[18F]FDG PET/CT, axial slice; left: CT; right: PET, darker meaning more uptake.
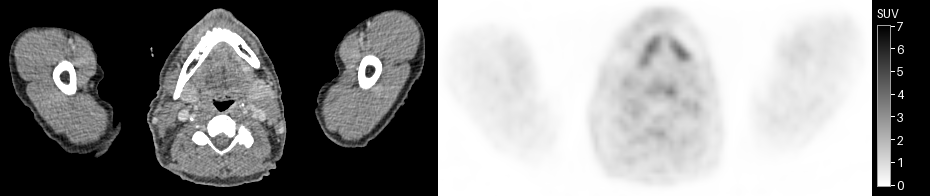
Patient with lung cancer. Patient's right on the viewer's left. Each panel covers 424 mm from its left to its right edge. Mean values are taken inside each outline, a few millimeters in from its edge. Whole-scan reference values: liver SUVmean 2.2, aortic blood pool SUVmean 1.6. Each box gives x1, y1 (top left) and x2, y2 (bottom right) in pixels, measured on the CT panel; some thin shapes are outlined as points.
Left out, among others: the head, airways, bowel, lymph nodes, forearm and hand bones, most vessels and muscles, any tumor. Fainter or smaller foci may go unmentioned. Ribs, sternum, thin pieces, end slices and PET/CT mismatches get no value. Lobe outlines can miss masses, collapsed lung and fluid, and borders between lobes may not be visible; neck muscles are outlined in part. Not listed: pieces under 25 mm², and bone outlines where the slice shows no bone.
Level of the middle cervical spine.
Left humerus, x1=358 y1=55 x2=381 y2=89, SUVmean about 0.6. The right humerus is at x1=53 y1=60 x2=76 y2=95, SUVmean about 0.7. The cervical vertebrae (parts of two levels) are at x1=208 y1=115 x2=233 y2=134 and x1=228 y1=124 x2=235 y2=135 and x1=208 y1=126 x2=213 y2=135 and outline 242,127 243,127 243,128 245,130 246,130 247,132 249,132 250,137 252,138 252,142 247,142 246,143 244,142 242,142 241,143 240,142 236,142 234,143 233,145 227,150 227,151 222,152 221,154 220,152 216,151 216,150 214,149 212,146 208,145 208,143 207,142 205,143 203,140 199,140 198,142 195,142 195,141 193,140 193,135 194,135 196,132 200,132 201,133 203,133 203,134 205,136 206,136 207,140 209,141 210,145 212,146 214,149 218,150 219,152 221,152 222,150 226,150 228,148 228,147 229,147 231,145 231,143 232,143 233,141 236,139 236,136 237,136 239,134 239,132 241,131 and x1=196 y1=141 x2=204 y2=145.
There is a focus of increased uptake at the level of the middle of the neck, over 4 cm in front of the spine (peak SUV 4.1 in this picture), at x1=234 y1=42 x2=249 y2=59. There is a focus of increased uptake at the level of the middle of the neck, over 4 cm in front of the spine, near the midline (peak SUV 3.9 in this picture), at x1=204 y1=39 x2=220 y2=63.